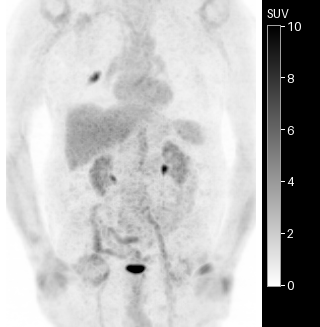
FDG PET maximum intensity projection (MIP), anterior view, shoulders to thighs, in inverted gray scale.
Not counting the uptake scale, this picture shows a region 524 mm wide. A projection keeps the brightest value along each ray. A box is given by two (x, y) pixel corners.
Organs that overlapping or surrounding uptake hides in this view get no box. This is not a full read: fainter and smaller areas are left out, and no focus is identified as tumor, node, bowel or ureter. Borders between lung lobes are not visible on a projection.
Heart, (110, 70)-(176, 114), SUV up to 3.8 here. The liver is at (64, 104)-(155, 183), around SUV 3.2 as projected. The spleen is at (162, 119)-(204, 149), around SUV 2.3 as projected. Left kidney (158, 139)-(191, 191): SUV up to 9.8 here. Right kidney (88, 152)-(116, 200): SUV up to 6.3 here. Bladder, (121, 263)-(147, 278), peak above the display maximum of SUV 10.
Focal uptake in the right lung field, in or next to the middle lobe of the right lung, at (89, 71)-(100, 83): SUV up to 7.8 here. A focus of increased uptake lies in or next to an elbow, forearm or hand, at (200, 265)-(209, 273); SUV up to 4.9 here.
Further areas of uptake project over the abdomen or pelvis at (94, 235)-(102, 252) and (122, 236)-(138, 243); brightest of these: SUV up to 5.6 here.